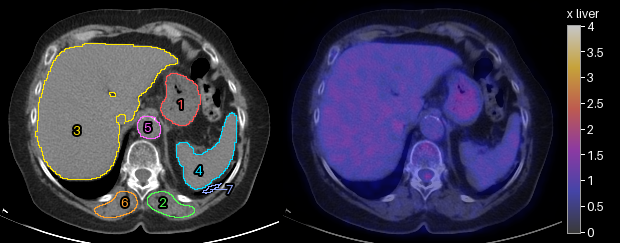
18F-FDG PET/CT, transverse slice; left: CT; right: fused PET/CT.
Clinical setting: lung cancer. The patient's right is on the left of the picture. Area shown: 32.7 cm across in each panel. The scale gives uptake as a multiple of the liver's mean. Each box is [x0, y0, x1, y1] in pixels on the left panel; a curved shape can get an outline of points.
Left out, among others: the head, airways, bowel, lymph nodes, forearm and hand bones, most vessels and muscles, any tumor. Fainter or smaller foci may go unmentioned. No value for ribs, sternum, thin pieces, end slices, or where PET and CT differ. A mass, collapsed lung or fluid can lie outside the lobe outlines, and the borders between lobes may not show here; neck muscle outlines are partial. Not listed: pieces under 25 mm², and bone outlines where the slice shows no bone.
Lower chest and upper abdomen.
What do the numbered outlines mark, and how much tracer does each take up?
1: stomach, mean uptake 1.2 times the liver's
2: left deep back muscles, mean uptake 0.4 times the liver's
3: liver, here 1.0 times the whole liver's mean
4: spleen, mean uptake 0.8 times the liver's
5: aorta, mean uptake 0.9 times the liver's
6: right deep back muscles, mean uptake 0.5 times the liver's
7: left lower lobe
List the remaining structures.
Right lower lobe: outline 124,146 114,183 100,196 79,196 60,182 92,183 105,178 114,170
Inferior vena cava: [117, 115, 124, 123]
Vertebrae (parts of two levels): [124, 140, 161, 183] and [128, 183, 157, 199]; mean uptake 0.9 times the liver's
Right ribs: [36, 82, 40, 94] and [31, 108, 35, 123] and [38, 159, 60, 187] and [99, 195, 112, 201]
Left ribs: [228, 80, 235, 91] and [238, 109, 244, 127] and [225, 160, 240, 185] and [177, 195, 191, 201]